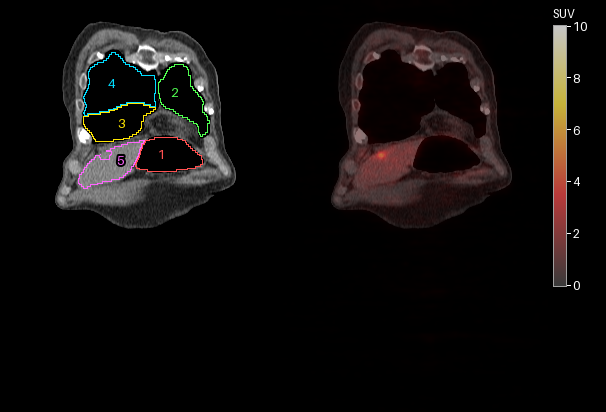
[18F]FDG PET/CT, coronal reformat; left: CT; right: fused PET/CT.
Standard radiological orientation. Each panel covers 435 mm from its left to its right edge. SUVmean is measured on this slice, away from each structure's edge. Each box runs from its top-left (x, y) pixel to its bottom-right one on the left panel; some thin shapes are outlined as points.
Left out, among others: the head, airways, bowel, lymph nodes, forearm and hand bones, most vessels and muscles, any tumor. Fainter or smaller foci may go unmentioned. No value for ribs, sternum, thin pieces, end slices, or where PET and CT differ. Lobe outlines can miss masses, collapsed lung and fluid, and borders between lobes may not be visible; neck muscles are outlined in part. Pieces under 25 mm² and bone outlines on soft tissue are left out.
The plane lies in the front part of the trunk.
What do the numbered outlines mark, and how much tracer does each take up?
1: stomach, SUVmean 0.2, well below the liver
2: left upper lobe, SUVmean 0.2, well below the liver
3: right middle lobe, SUVmean 0.2, well below the liver
4: right upper lobe, SUVmean 0.2, well below the liver
5: liver, SUVmean 1.5
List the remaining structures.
Sternum: (135, 45) to (159, 70)
Right ribs: (89, 52) to (99, 61) and (81, 75) to (86, 80) and (77, 101) to (78, 108) and (78, 129) to (88, 141)
Further areas of uptake in the abdomen or pelvis: (102, 154) to (107, 156); peak SUV 4.8 in this picture.